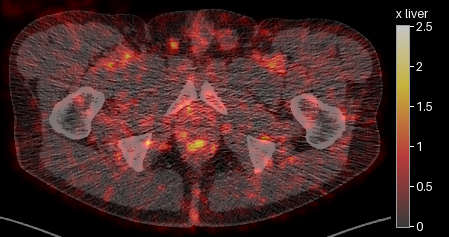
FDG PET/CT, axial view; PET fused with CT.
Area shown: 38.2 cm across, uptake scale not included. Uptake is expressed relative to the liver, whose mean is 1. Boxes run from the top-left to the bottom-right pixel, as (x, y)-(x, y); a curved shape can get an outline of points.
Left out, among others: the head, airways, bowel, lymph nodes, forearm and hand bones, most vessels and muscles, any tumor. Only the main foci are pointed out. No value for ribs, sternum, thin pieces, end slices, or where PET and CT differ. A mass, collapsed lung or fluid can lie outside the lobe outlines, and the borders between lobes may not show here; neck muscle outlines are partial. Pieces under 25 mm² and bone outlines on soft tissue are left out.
The slice passes through the pelvis.
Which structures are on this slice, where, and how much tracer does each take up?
Left gluteus maximus (211, 148)-(344, 211): mean uptake 0.2 times the liver's. Right gluteus maximus (45, 138)-(179, 207): mean uptake 0.2 times the liver's. Left iliopsoas, (287, 71)-(306, 90), mean uptake 0.2 times the liver's. Right iliopsoas (88, 65)-(109, 86): mean uptake 0.2 times the liver's. The left ischium is at (247, 135)-(275, 172), mean uptake 0.3 times the liver's. The left pubic bone is at (200, 79)-(227, 117), mean uptake 0.8 times the liver's. Right ischium (119, 133)-(150, 171): mean uptake 0.4 times the liver's. The right pubic bone is at outline (190, 78) (195, 87) (196, 97) (172, 114) (165, 115), mean uptake 0.6 times the liver's. The left femur is at (290, 93)-(345, 148), mean uptake 0.2 times the liver's. Right femur, (49, 86)-(104, 139), mean uptake 0.2 times the liver's.